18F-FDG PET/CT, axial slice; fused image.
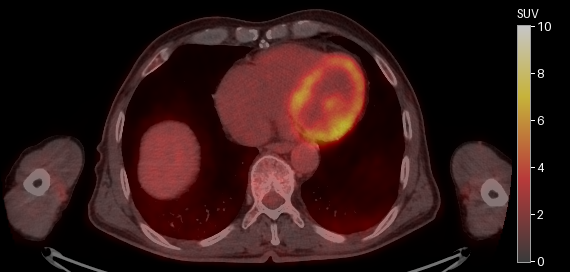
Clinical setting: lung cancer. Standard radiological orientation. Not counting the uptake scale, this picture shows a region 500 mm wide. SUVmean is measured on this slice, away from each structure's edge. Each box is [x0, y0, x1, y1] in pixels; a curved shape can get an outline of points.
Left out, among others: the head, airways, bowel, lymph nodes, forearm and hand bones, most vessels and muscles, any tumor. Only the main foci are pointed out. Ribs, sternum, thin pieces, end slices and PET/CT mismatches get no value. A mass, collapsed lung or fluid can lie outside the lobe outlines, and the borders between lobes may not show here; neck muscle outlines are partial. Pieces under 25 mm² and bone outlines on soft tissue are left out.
Lower chest and upper abdomen.
| Structure | Location | Uptake |
|---|---|---|
| liver | [138, 123, 197, 197] | SUVmean about 2.4 |
| left lower lobe | [301, 126, 404, 233] | SUVmean about 1.1, below the liver |
| right lower lobe | [123, 123, 257, 239] | SUVmean about 1.2, below the liver |
| right middle lobe | [123, 46, 248, 140] | SUVmean about 0.5, well below the liver |
| left upper lobe | outline 334,37 345,38 365,50 379,67 396,95 402,131 387,126 358,125 368,110 371,81 360,55 332,39 | SUVmean about 0.6, well below the liver |
| myocardium | outline 336,52 350,55 360,65 365,79 365,98 348,129 332,138 318,138 308,134 305,128 325,130 336,126 354,103 357,79 346,60 332,60 315,73 296,102 293,116 282,109 282,103 307,67 | SUVmean about 4.6, above the liver |
| right atrium | [214, 69, 278, 139] | SUVmean about 1.9, below the liver |
| left ventricle | [293, 60, 356, 129] | SUVmean about 3.2, above the liver |
| right ventricle | [242, 44, 326, 106] | SUVmean about 2.0, below the liver |
| aorta | [291, 143, 319, 173] | SUVmean about 2.3, similar to the liver |
| inferior vena cava | [229, 127, 270, 145] | - |
| left deep back muscles | [279, 219, 320, 248] | SUVmean about 0.8 |
| right deep back muscles | [225, 220, 269, 248] | SUVmean about 0.9 |
| left humerus | [481, 179, 506, 205] | SUVmean about 0.6 |
| right humerus | [24, 169, 50, 195] | SUVmean about 0.5 |
| vertebrae (parts of two levels) | [242, 155, 303, 228] and [271, 224, 278, 244] | SUVmean about 1.9 |
| right ribs | [142, 56, 160, 76] and [116, 113, 123, 141] and [121, 170, 128, 198] and [142, 225, 179, 249] and [202, 226, 232, 246] | - |
| left ribs | [376, 57, 396, 86] and [403, 112, 411, 139] and [400, 158, 408, 188] and [363, 208, 397, 240] and [314, 226, 342, 241] | - |